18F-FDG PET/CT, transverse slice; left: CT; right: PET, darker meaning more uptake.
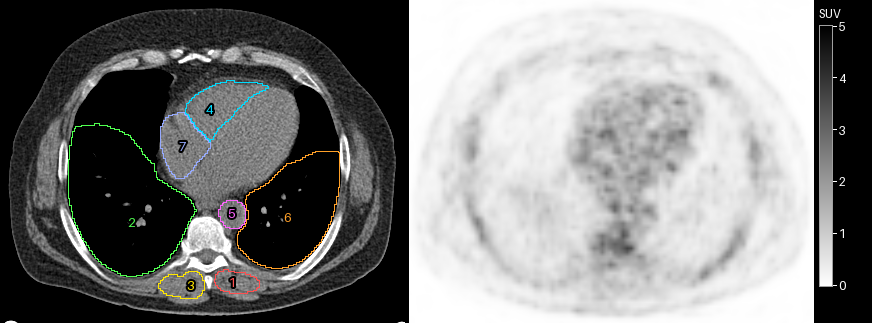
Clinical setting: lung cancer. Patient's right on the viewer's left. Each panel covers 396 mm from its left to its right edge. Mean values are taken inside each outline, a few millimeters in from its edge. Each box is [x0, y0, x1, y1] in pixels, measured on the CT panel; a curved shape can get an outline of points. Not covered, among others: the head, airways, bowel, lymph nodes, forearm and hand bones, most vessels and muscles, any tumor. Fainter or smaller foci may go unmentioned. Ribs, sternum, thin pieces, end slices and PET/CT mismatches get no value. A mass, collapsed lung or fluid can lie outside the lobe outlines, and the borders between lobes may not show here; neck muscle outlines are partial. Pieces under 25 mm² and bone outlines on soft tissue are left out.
The slice passes through the chest.
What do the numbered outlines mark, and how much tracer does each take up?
1: left deep back muscles, SUVmean 0.9
2: right lower lobe, SUVmean 0.6
3: right deep back muscles, SUVmean 1.0
4: right ventricle, SUVmean 1.5
5: aorta, SUVmean 1.7
6: left lower lobe, SUVmean 0.5
7: right atrium, SUVmean 1.6
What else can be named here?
Right middle lobe: [74, 69, 171, 162]; SUVmean 0.3
Left upper lobe: [288, 88, 338, 162]; SUVmean 0.4
Myocardium: outline 269,88 284,89 294,98 299,111 298,131 284,164 264,181 251,182 248,181 249,175 267,166 282,147 291,119 286,98 279,94 265,97 251,109 241,127 222,139 216,148 212,140 218,129 249,98; SUVmean 1.1
Left atrium: [185, 154, 247, 198]; SUVmean 1.7
Left ventricle: [215, 95, 290, 176]; SUVmean 1.6
Sternum: [182, 55, 208, 61]
Vertebrae (parts of two levels): [186, 217, 227, 251] and [188, 259, 227, 271] and [205, 276, 211, 285]; SUVmean 2.5
Right ribs: [58, 143, 67, 181] and outline 61,209 67,212 73,222 87,248 90,261 98,271 110,279 100,275 81,256 69,238 61,218 and [165, 244, 188, 271]
Left ribs: [302, 75, 321, 91] and [340, 135, 348, 181] and outline 339,217 338,230 321,259 298,278 280,279 296,271 314,253 332,223 and [225, 244, 244, 265]